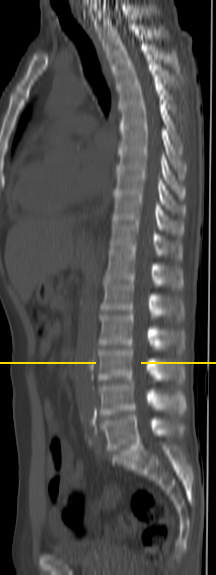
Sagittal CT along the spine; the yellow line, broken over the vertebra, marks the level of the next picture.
The line runs through the body of L3.
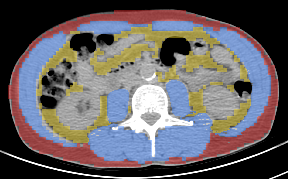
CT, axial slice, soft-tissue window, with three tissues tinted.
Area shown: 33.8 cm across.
Tissue areas on this L3 slice:
Red: subcutaneous fat, 82 cm²
Blue: skeletal muscle, 144 cm²
Yellow: visceral fat, 72 cm²